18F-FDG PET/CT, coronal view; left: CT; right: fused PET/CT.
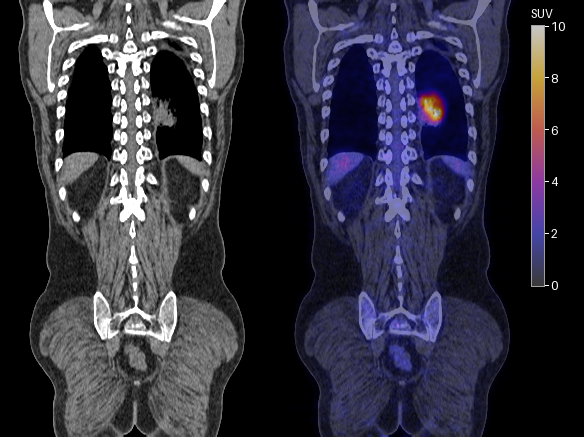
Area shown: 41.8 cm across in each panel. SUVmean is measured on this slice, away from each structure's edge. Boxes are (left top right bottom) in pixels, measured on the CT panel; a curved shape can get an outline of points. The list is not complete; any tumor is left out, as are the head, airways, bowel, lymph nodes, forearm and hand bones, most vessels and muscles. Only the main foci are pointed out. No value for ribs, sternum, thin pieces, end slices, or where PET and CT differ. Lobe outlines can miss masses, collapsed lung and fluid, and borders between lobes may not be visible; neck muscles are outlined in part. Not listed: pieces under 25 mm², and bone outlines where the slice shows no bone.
The plane lies in the back part of the trunk.
On this slice:
Liver: (62 152 97 183); SUVmean 2.5
Left lower lobe: (150 51 201 158); SUVmean 1.0
Right lower lobe: (62 64 111 157); SUVmean 0.7
Left upper lobe: (168 41 181 52)
Right upper lobe: (75 45 102 67)
Spleen: (177 156 203 175)
Left deep back muscles: (137 203 177 310) and (131 2 152 40); SUVmean 0.7
Right deep back muscles: (88 210 131 310) and (106 6 126 48); SUVmean 0.7
Left gluteus maximus: (151 298 234 436); SUVmean 0.6
Right gluteus maximus: (43 296 122 436); SUVmean 0.6
Left ilium: (160 291 175 340); SUVmean 1.5
Right ilium: (94 291 108 338); SUVmean 1.7
Sacrum: outline 133,296 137,296 137,308 159,319 163,336 161,340 149,333 128,333 125,331 125,323 130,319 131,321 141,321 145,330 152,329 153,326 150,321 146,320 136,310 127,314 117,324 116,333 108,337 109,319 112,318 114,313 122,313 127,309 134,308 135,300; SUVmean 1.5
Left scapula: outline 213,0 225,1 210,21 215,62 214,83 211,87 208,83 213,72 210,32 204,23 186,22 182,19 191,19 192,21 193,17 196,21 206,19 213,5; SUVmean 0.8
Right scapula: outline 44,0 47,0 51,6 52,20 56,26 60,26 61,28 69,28 73,24 88,23 86,25 83,25 82,27 79,27 78,29 70,29 69,31 64,29 63,31 56,32 50,47 49,80 53,84 51,91 48,89 47,68 48,53 50,43 53,38 53,30 51,24 46,18 43,8; SUVmean 0.7
Vertebrae (parts of 17 levels): (125 4 130 10) and (127 17 129 23) and (125 28 131 38) and (142 32 148 42) and (111 34 117 42) and (123 41 136 52) and (111 51 144 67) and (132 64 141 74) and (117 66 124 76) and (120 81 124 93) and (134 81 138 93) and (135 99 140 110) and (121 101 126 113) and (121 116 126 128) and (136 116 141 127) and (121 131 126 143) and (136 131 143 143) and (121 150 126 162) and (137 150 143 162) and (136 167 143 185) and (120 169 126 185) and (111 188 147 218) and (120 210 122 220) and (141 210 144 220) and (130 221 134 237) and (130 246 137 262) and (131 266 136 277) and (133 283 136 290); SUVmean 1.5
Right ribs: outline 95,36 106,36 107,40 101,40 100,42 86,42 71,52 68,52 72,43 75,43 76,41 85,41 86,39 91,39 and (102 49 110 57) and (62 60 73 70) and (108 64 114 72) and (58 77 67 85) and (111 79 118 89) and (58 92 65 100) and (112 94 119 106) and (57 107 63 119) and (113 113 119 123) and (55 129 63 142) and (114 129 119 140) and (113 150 119 160) and (55 158 61 170) and (111 174 117 185) and (59 188 63 200) and (73 212 78 220)
Left ribs: (163 23 180 29) and (150 32 166 38) and (182 38 196 48) and (146 47 155 55) and (191 54 201 63) and (143 62 149 70) and (194 69 203 80) and (141 77 148 89) and (198 86 206 97) and (142 94 148 104) and (201 103 207 115) and (142 113 149 121) and (204 128 210 138) and (144 129 149 138) and (144 148 151 158) and (204 150 210 164) and (146 174 155 183) and (203 180 207 190) and (189 208 194 218)
A focus of increased uptake lies in the chest, left of the midline, next to the left lower lobe, at (153 92 178 121); peak above SUV 10, the top of the scale.